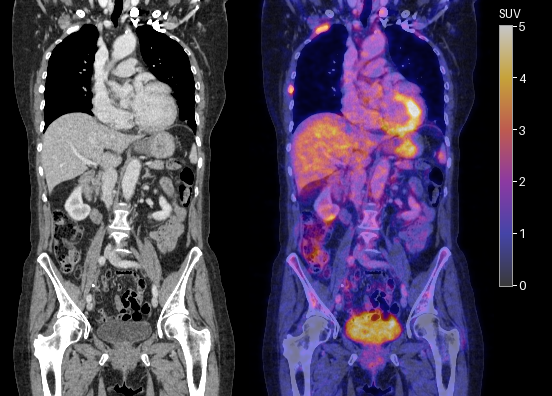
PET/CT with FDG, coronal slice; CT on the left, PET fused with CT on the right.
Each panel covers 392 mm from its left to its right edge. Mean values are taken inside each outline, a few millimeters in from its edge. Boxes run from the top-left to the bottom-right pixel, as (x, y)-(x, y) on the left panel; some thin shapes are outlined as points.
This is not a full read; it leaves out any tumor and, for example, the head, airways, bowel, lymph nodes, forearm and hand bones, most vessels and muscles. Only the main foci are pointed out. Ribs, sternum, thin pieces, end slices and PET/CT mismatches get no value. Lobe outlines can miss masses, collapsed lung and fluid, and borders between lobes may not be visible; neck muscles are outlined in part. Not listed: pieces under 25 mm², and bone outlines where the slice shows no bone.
The plane lies in the middle of the trunk.
Anatomy and uptake:
Left adrenal gland: (142, 167)-(152, 178)
Urinary bladder: (97, 319)-(151, 342); peak above SUV 5, the top of the scale
Left kidney: (152, 197)-(170, 219)
Right kidney: (65, 187)-(89, 219)
Liver: (42, 112)-(142, 191); SUVmean 2.8
Left lower lobe: (180, 104)-(195, 132)
Right lower lobe: outline (58, 107) (88, 107) (91, 114) (81, 110) (67, 111) (49, 121) (44, 129) (44, 114)
Right middle lobe: (44, 77)-(91, 113); SUVmean 0.4
Left upper lobe: (136, 25)-(193, 106); SUVmean 0.5
Right upper lobe: (46, 24)-(97, 78); SUVmean 0.5
Pancreas: (148, 160)-(163, 168)
Spleen: (189, 145)-(196, 163); SUVmean 2.4
Stomach: (139, 131)-(174, 157); SUVmean 3.0; within 1 cm of its outline or inside it: peak SUV 4.9 in this picture
Left thyroid lobe: (123, 0)-(129, 10)
Right thyroid lobe: (108, 0)-(113, 12)
Myocardium: outline (150, 81) (158, 81) (165, 84) (177, 107) (177, 114) (173, 123) (158, 131) (147, 131) (133, 123) (133, 115) (147, 126) (163, 124) (170, 116) (171, 107) (163, 92) (157, 87) (145, 87); SUVmean 2.5
Left atrium: (131, 83)-(144, 111)
Right atrium: (91, 85)-(129, 128); SUVmean 2.1
Left ventricle: (134, 88)-(170, 125); SUVmean 3.3
Aorta: (121, 159)-(139, 200) and (108, 34)-(135, 66) and (108, 81)-(118, 88); SUVmean 2.0
Left common iliac artery: (119, 260)-(137, 267)
Left iliac artery: (152, 285)-(157, 296)
Right iliac artery: (98, 255)-(104, 264) and (86, 294)-(91, 301)
Left common iliac vein: (109, 254)-(119, 265)
Left external iliac vein: (152, 296)-(157, 306)
Right iliac or femoral vein: (86, 302)-(92, 310)
Right common iliac vein: (103, 250)-(110, 258)
Inferior vena cava: (101, 166)-(116, 209) and (106, 244)-(111, 249); SUVmean 1.9
Portal and splenic vein: (80, 156)-(97, 166) and (145, 161)-(151, 165)
Pulmonary artery: (113, 58)-(135, 76); SUVmean 1.9
Left gluteus medius: (194, 259)-(212, 322); SUVmean 0.7
Right gluteus medius: (28, 266)-(45, 333); SUVmean 0.8
Left gluteus minimus: (185, 275)-(200, 325); SUVmean 0.7
Right gluteus minimus: (42, 274)-(56, 329); SUVmean 0.7
Left iliopsoas: outline (144, 240) (151, 244) (158, 261) (161, 282) (180, 265) (185, 255) (187, 255) (184, 273) (181, 274) (163, 303) (159, 303) (157, 289) (148, 278) (138, 259) (140, 253) (139, 245); SUVmean 0.8
Right iliopsoas: outline (100, 229) (102, 229) (102, 241) (100, 242) (100, 252) (97, 257) (95, 278) (85, 293) (83, 306) (78, 308) (58, 279) (54, 269) (74, 285) (80, 285) (87, 252); SUVmean 0.9
Left ilium and acetabulum: outline (194, 246) (198, 247) (201, 254) (191, 267) (184, 285) (182, 303) (187, 314) (186, 316) (173, 316) (165, 326) (161, 327) (162, 334) (159, 336) (157, 328) (159, 315) (182, 274) (185, 273) (190, 252); SUVmean 1.2
Left inferior pubic (ischiopubic) ramus: (140, 353)-(149, 365)
Right ilium and acetabulum: outline (42, 253) (47, 255) (50, 267) (69, 299) (88, 321) (89, 331) (86, 337) (84, 337) (84, 330) (82, 329) (81, 331) (81, 326) (77, 325) (73, 320) (58, 318) (60, 304) (56, 289) (47, 272) (37, 261) (38, 255); SUVmean 1.4
Right inferior pubic (ischiopubic) ramus: (98, 353)-(107, 364)
Left clavicle: (153, 11)-(159, 16)
Right clavicle: (76, 9)-(83, 16)
Left femur: (164, 314)-(209, 395); SUVmean 0.7
Right femur: (34, 317)-(81, 395); SUVmean 0.7
Vertebrae (parts of two levels): (110, 210)-(129, 228) and (112, 232)-(126, 241)
Right ribs: (67, 26)-(77, 33) and (56, 39)-(61, 43) and (46, 52)-(50, 58) and (42, 71)-(46, 78) and (38, 85)-(43, 91) and (40, 100)-(44, 108) and (40, 122)-(43, 131) and (37, 143)-(41, 151) and (38, 167)-(41, 174) and (42, 194)-(45, 200)
Left ribs: (153, 25)-(165, 31) and (169, 36)-(179, 40) and (185, 49)-(189, 54) and (190, 66)-(195, 73) and (194, 82)-(198, 89) and (194, 94)-(198, 101) and (194, 113)-(198, 123) and (196, 137)-(199, 145) and (199, 158)-(201, 166) and (194, 188)-(196, 196)